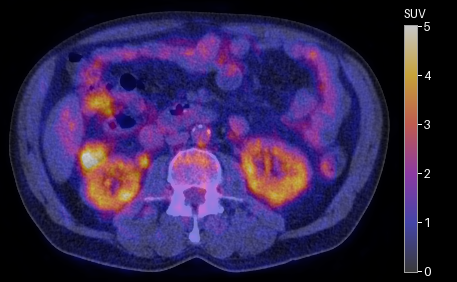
18F-FDG PET/CT, axial slice; PET fused with CT.
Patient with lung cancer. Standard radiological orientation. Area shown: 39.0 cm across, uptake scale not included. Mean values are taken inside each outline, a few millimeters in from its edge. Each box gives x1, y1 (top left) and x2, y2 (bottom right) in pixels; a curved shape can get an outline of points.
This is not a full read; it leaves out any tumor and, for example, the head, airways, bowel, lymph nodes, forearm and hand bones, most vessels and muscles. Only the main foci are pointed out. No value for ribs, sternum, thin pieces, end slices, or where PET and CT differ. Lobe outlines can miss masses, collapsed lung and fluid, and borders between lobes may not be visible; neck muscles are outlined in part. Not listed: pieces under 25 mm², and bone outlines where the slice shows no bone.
Abdomen.
The gallbladder is at x1=83 y1=108 x2=92 y2=113. The left kidney is at x1=244 y1=137 x2=312 y2=199, mean SUV 3.2. Right kidney, x1=79 y1=154 x2=138 y2=209, mean SUV 3.3. Liver, x1=43 y1=94 x2=82 y2=181, mean SUV 1.4. The aorta is at x1=191 y1=125 x2=210 y2=144, mean SUV 1.9. The IVC is at x1=167 y1=133 x2=187 y2=144. Left paraspinal muscles x1=204 y1=206 x2=269 y2=255: mean SUV 0.8. The right paraspinal muscles are at x1=120 y1=208 x2=187 y2=255, mean SUV 0.8. Left psoas muscle, x1=220 y1=154 x2=244 y2=193, mean SUV 1.0. Right psoas muscle x1=145 y1=157 x2=166 y2=195: mean SUV 1.0. The vertebrae (parts of two levels) are at x1=167 y1=148 x2=241 y2=215 and x1=145 y1=197 x2=163 y2=199 and x1=199 y1=202 x2=215 y2=216 and x1=174 y1=203 x2=190 y2=215 and x1=190 y1=223 x2=198 y2=241, mean SUV 2.1.
Increased uptake in or close to the left kidney lies at x1=247 y1=164 x2=251 y2=174 and x1=294 y1=178 x2=300 y2=185; highest among them: SUV up to 4.6 here. Increased uptake in or close to the right kidney lies at x1=81 y1=149 x2=104 y2=169 and x1=120 y1=192 x2=131 y2=200; brightest of these: peak above the display maximum of SUV 5.
There is increased uptake at x1=142 y1=159 x2=146 y2=165 and x1=92 y1=100 x2=100 y2=104 (highest among them: SUV up to 4.5 here).